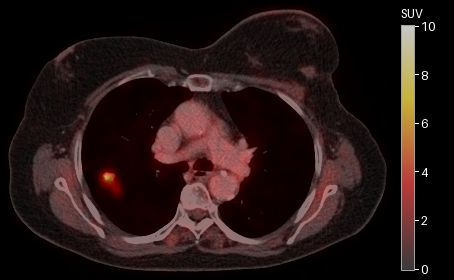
PET/CT with FDG, axial view; fused image.
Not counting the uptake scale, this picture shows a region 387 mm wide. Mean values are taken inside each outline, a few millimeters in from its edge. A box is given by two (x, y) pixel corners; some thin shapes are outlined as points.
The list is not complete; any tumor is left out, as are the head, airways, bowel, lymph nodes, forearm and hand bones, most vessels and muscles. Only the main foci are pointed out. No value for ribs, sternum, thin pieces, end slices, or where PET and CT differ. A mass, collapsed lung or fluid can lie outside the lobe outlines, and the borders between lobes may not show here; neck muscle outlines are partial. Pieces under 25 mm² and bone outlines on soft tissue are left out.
Thoracic level.
Left lower lobe (221, 184)-(298, 236): SUVmean 0.4. Right lower lobe (97, 177)-(183, 234): SUVmean 0.5. Left upper lobe (222, 89)-(313, 202): SUVmean 0.4. The right upper lobe is at (82, 78)-(189, 199), SUVmean 0.5. Aorta, (174, 101)-(209, 134) and (210, 174)-(238, 200), SUVmean 1.9. Pulmonary artery outline (214, 126) (221, 126) (227, 142) (241, 155) (246, 163) (246, 173) (239, 176) (228, 170) (217, 162) (207, 146) (189, 156) (176, 157) (194, 141) (203, 141): SUVmean 2.0. Left deep back muscles (202, 229)-(226, 245): SUVmean 1.0. Right deep back muscles, (168, 229)-(192, 243), SUVmean 1.1. The left scapula is at (288, 185)-(336, 242). The right scapula is at outline (58, 178) (64, 179) (78, 208) (92, 223) (102, 230) (103, 236) (81, 215) (67, 193) (57, 188) (55, 181). Sternum at (186, 75)-(213, 90). Vertebrae (parts of two levels), (181, 183)-(213, 210) and (182, 215)-(193, 223) and (199, 218)-(210, 223) and (181, 221)-(212, 237), SUVmean 1.2. Right ribs: (117, 74)-(143, 85) and (74, 141)-(81, 183) and (84, 195)-(103, 223) and outline (179, 205) (182, 214) (177, 224) (161, 239) (147, 242) (130, 242) (125, 239) (146, 237) (155, 233) (173, 219). The left ribs are at (279, 94)-(303, 114) and (314, 140)-(320, 174) and (294, 191)-(313, 222) and outline (215, 207) (218, 218) (231, 231) (258, 242) (242, 242) (229, 237) (211, 215).
There is a focus of increased uptake in the right lung field, in or next to the right upper lobe (peak SUV 5.8 in this picture), at (102, 172)-(117, 188).